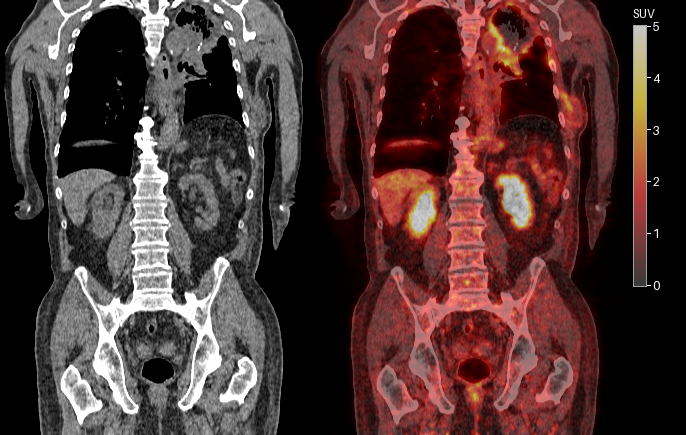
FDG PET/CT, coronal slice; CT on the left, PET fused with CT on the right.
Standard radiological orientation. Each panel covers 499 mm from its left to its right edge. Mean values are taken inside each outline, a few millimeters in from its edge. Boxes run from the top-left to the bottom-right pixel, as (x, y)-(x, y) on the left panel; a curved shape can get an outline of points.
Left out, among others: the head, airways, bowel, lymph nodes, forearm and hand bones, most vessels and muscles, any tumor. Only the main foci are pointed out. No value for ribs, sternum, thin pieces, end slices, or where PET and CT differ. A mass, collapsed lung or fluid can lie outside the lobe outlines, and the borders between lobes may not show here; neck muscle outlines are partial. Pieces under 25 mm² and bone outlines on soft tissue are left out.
The plane lies in the back part of the trunk.
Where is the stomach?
At (176, 141)-(186, 151).
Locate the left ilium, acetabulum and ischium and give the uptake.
Outline (218, 257) (224, 257) (228, 263) (224, 268) (222, 280) (219, 281) (219, 286) (208, 307) (208, 314) (210, 315) (211, 333) (218, 347) (219, 363) (205, 375) (201, 393) (191, 405) (191, 408) (181, 410) (178, 406) (178, 401) (188, 391) (190, 385) (192, 356) (194, 355) (198, 335) (189, 320) (192, 312) (192, 302) (194, 301) (194, 296) (196, 300) (201, 300) (211, 290) (214, 278) (213, 266); SUVmean 1.0.
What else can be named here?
Aorta: (158, 111)-(179, 149) and (165, 32)-(181, 57); SUVmean 1.8
Right iliopsoas: (89, 279)-(110, 301); SUVmean 0.9
Right gluteus minimus: outline (93, 317) (97, 324) (97, 336) (95, 337) (93, 353) (86, 361) (71, 365) (91, 342); SUVmean 0.7
Right psoas: (108, 204)-(131, 275); SUVmean 1.1
Liver: (62, 169)-(114, 224); SUVmean 2.2
Spleen: (227, 148)-(235, 158)
Portal and splenic vein: (190, 157)-(207, 162)
Right gluteus medius: (53, 276)-(88, 370); SUVmean 0.9
Right femur: (60, 366)-(100, 425); SUVmean 0.7
Left gluteus maximus: (225, 416)-(237, 434)
Right ilium, acetabulum and ischium: outline (78, 266) (83, 266) (86, 272) (88, 290) (93, 299) (102, 306) (106, 306) (111, 302) (111, 306) (114, 309) (114, 316) (118, 324) (113, 336) (114, 346) (121, 360) (125, 389) (128, 396) (137, 405) (137, 410) (132, 413) (124, 411) (115, 402) (112, 398) (109, 382) (99, 372) (96, 372) (94, 362) (95, 352) (100, 340) (100, 324) (94, 307) (82, 290) (82, 285) (75, 275) (75, 270); SUVmean 1.0
Pulmonary artery: (196, 62)-(201, 68)
Left lower lobe: (184, 41)-(243, 126) and (178, 66)-(180, 70) and (199, 71)-(202, 74); SUVmean 0.4
Left adrenal gland: (173, 163)-(179, 170)
Left scapula: outline (242, 0) (248, 0) (241, 7) (241, 14) (244, 19) (245, 29) (249, 32) (250, 30) (254, 32) (254, 36) (250, 40) (244, 40) (242, 19) (231, 6) (237, 6) and (222, 0)-(227, 5); SUVmean 0.8
Left femur: (220, 358)-(255, 404); SUVmean 0.6
Right kidney: (90, 184)-(123, 237); above SUV 5, the top of the scale
Sacrum: (112, 292)-(193, 325); SUVmean 1.6
Left gluteus minimus: outline (216, 326) (219, 333) (224, 337) (224, 340) (230, 345) (233, 351) (232, 353) (228, 353) (220, 346) (215, 329); SUVmean 0.8
Right scapula: outline (53, 0) (58, 0) (59, 6) (65, 13) (72, 13) (79, 7) (89, 4) (71, 14) (63, 22) (59, 30) (58, 50) (55, 59) (49, 57) (48, 47) (57, 42) (58, 30) (63, 17) (59, 9) (54, 5); SUVmean 1.0
Right lower lobe: (58, 56)-(146, 175); SUVmean 0.4
Left ribs: (172, 0)-(183, 6) and (213, 6)-(222, 12) and (165, 17)-(168, 23) and (223, 21)-(231, 31) and (229, 37)-(234, 46) and (233, 60)-(238, 70) and (237, 86)-(241, 96) and (242, 112)-(247, 126) and (248, 146)-(252, 156) and (247, 189)-(252, 198) and (239, 219)-(242, 226)
Vertebrae (parts of 12 levels): (142, 0)-(147, 3) and (159, 0)-(165, 1) and outline (131, 0) (136, 0) (139, 4) (147, 4) (147, 10) (150, 15) (157, 14) (159, 2) (168, 2) (169, 5) (165, 6) (161, 13) (163, 18) (147, 18) (145, 20) (143, 9) (136, 8) and (145, 21)-(164, 35) and (145, 36)-(161, 50) and (147, 51)-(158, 59) and (138, 142)-(156, 158) and (134, 161)-(163, 177) and (133, 178)-(166, 198) and (132, 202)-(167, 222) and (132, 227)-(167, 245) and (131, 249)-(169, 269) and (132, 272)-(171, 293); SUVmean 1.8
Left psoas: (167, 202)-(189, 269); SUVmean 1.0
Left iliacus: (196, 276)-(210, 293)
Right upper lobe: (72, 7)-(142, 72); SUVmean 0.4
Right ribs: (100, 0)-(132, 6) and (82, 11)-(91, 20) and (141, 19)-(144, 25) and (72, 28)-(79, 36) and (68, 43)-(73, 51) and (67, 64)-(71, 74) and (65, 86)-(69, 96) and (61, 112)-(66, 126) and (54, 142)-(59, 155) and (56, 187)-(60, 198) and (61, 219)-(66, 228)
Left kidney: (178, 172)-(219, 230); SUVmean 4.6
Left gluteus medius: (216, 268)-(261, 355); SUVmean 1.0
Pancreas: (195, 163)-(204, 170)
Increased uptake in or close to the left kidney lies at (183, 176)-(213, 226); peak above SUV 5, the top of the scale. Increased uptake in or close to the right kidney lies at (95, 191)-(118, 231); peak above SUV 5, the top of the scale.
There is a focus of increased uptake in the chest, left of the midline, next to the aorta (peak SUV 4.8 in this picture), at (183, 37)-(194, 53). Focal uptake in the chest, left of the midline, next to the aorta, at (172, 22)-(181, 36): peak SUV 4.5 in this picture. Focal uptake in the chest, left of the midline, at (186, 58)-(194, 65): peak SUV 3.8 in this picture. There is a focus of increased uptake in the chest, left of the midline (peak SUV 3.1 in this picture), at (250, 103)-(254, 110). Focal uptake in the chest, left of the midline, next to the left lower lobe and the pulmonary artery, at (197, 58)-(201, 59): peak SUV 3.0 in this picture.